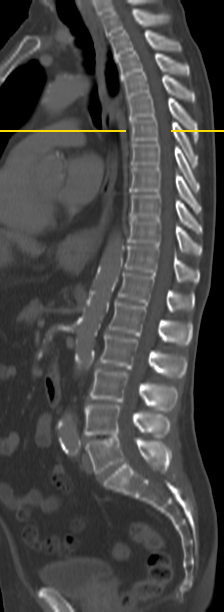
The yellow line on this side view shows where the following axial slice lies.
The line runs through the body of T6.
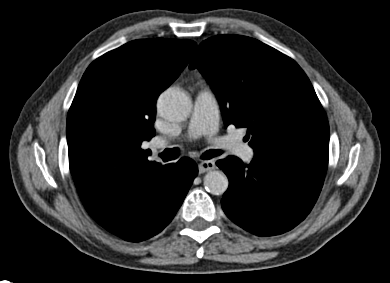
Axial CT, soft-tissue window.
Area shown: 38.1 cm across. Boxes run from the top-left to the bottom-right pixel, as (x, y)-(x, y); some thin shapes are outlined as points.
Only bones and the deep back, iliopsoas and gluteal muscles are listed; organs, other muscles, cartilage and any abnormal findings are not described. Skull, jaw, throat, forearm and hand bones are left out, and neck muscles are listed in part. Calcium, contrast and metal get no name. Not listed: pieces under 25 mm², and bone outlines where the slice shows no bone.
| Structure | Location |
|---|---|
| part of T5 | (198, 246)-(203, 257) |
| T6 vertebra | (182, 191)-(214, 220) and (179, 226)-(220, 242) |
| left 4th rib | (262, 39)-(294, 57) |
| left 5th rib | (315, 83)-(327, 106) |
| left 6th rib | (328, 134)-(338, 166) |
| right 4th rib | (93, 41)-(121, 59) |
| right 5th rib | (64, 83)-(77, 110) |
| right 6th rib | (59, 138)-(67, 177) |
| sternum | (171, 22)-(204, 35) |
| left scapula | outline (357, 144) (359, 151) (356, 165) (345, 180) (338, 183) (348, 165) (349, 153) |
| right scapula | outline (35, 144) (44, 153) (44, 161) (55, 184) (54, 186) (47, 181) (36, 162) |
| left deep back muscles | (205, 237)-(244, 256) |
| right deep back muscles | (158, 237)-(195, 257) |